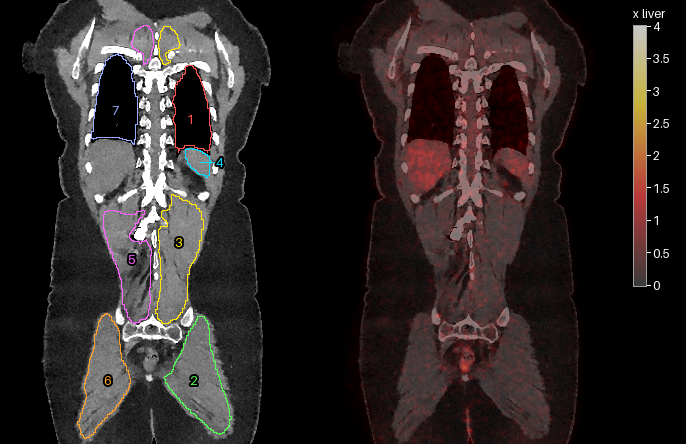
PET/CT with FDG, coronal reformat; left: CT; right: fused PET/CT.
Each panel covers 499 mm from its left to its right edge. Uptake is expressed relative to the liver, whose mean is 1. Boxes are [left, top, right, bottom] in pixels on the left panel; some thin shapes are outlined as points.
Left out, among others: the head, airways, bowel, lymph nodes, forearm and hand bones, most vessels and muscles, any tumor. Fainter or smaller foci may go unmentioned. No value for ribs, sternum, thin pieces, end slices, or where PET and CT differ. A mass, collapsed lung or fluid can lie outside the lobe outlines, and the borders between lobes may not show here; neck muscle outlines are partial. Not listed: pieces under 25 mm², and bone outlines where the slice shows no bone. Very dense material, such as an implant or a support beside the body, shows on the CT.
The plane lies in the back part of the trunk.
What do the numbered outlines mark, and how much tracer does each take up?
1: left lower lobe, mean uptake 0.3 times the liver's
2: left gluteus maximus, mean uptake 0.2 times the liver's
3: left deep back muscles, mean uptake 0.2 times the liver's
4: spleen, mean uptake 0.7 times the liver's
5: right deep back muscles, mean uptake 0.2 times the liver's
6: right gluteus maximus, mean uptake 0.2 times the liver's
7: right lower lobe, mean uptake 0.3 times the liver's
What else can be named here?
Liver: [91, 139, 132, 189]; here 0.9 times the whole liver's mean
Left ilium: [180, 308, 192, 327]; mean uptake 0.3 times the liver's
Right ilium: [115, 308, 123, 323]
Sacrum and coccyx: [122, 314, 181, 342] and [145, 375, 151, 379]; mean uptake 0.4 times the liver's
Left scapula: outline 216,33 218,36 218,38 221,41 221,44 222,45 223,45 223,48 224,49 224,50 226,53 226,54 227,55 228,55 228,62 229,63 229,67 230,68 230,69 232,71 232,73 233,74 233,82 231,85 229,85 229,63 228,62 227,62 227,61 225,58 225,56 224,55 224,53 223,52 222,52 222,50 221,49 219,49 218,48 218,46 217,45 217,41 216,40 216,36 215,35 216,34
Right scapula: outline 91,24 92,24 92,28 90,29 88,43 86,47 83,47 81,49 80,54 78,56 78,75 76,77 73,77 72,73 73,66 77,58 77,55 79,54 79,48 82,43 82,40 84,39 88,30 91,27
Vertebrae (parts of 14 levels): [155, 33, 157, 38] and [154, 45, 157, 54] and [168, 51, 173, 58] and [136, 53, 142, 59] and [148, 58, 159, 68] and [138, 66, 171, 83] and [157, 80, 166, 92] and [143, 81, 151, 93] and [160, 99, 164, 110] and [145, 101, 149, 110] and [160, 118, 165, 128] and [146, 119, 150, 128] and [144, 134, 149, 147] and [159, 134, 164, 147] and [143, 151, 149, 177] and [158, 151, 166, 169] and [159, 174, 164, 177] and [141, 178, 167, 204] and [161, 195, 166, 207] and [141, 196, 145, 207] and [144, 206, 158, 225] and [140, 220, 145, 229] and [152, 230, 156, 247] and [153, 253, 157, 267] and [154, 273, 156, 279]; mean uptake 0.4 times the liver's
Right ribs: [101, 45, 135, 58] and [94, 64, 102, 73] and [133, 65, 139, 73] and [136, 80, 142, 89] and [92, 84, 97, 95] and [139, 98, 143, 107] and [88, 109, 93, 120] and [140, 115, 144, 125] and [85, 134, 90, 145] and [138, 136, 143, 144] and [136, 159, 141, 165] and [85, 163, 90, 173] and [118, 190, 135, 203] and [94, 195, 102, 203]
Left ribs: [191, 61, 208, 70] and [172, 64, 184, 72] and [168, 80, 174, 88] and [202, 83, 211, 94] and [166, 96, 170, 105] and [210, 108, 215, 120] and [166, 115, 171, 124] and [213, 133, 217, 144] and [166, 136, 171, 144] and [167, 161, 172, 167] and [213, 163, 217, 173] and [174, 190, 185, 195] and [197, 191, 208, 199]